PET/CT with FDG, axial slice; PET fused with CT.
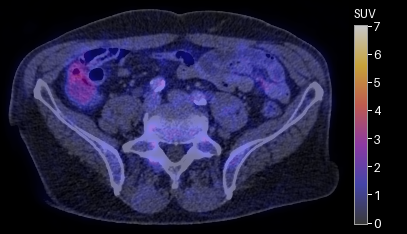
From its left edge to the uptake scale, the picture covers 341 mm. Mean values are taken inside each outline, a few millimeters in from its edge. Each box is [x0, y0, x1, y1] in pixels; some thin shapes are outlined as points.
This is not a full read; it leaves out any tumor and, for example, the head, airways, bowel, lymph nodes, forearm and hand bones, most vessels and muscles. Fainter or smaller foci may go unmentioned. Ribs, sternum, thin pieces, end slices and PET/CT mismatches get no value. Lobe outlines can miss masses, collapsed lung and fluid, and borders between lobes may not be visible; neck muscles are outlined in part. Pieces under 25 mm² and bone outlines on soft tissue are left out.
Pelvis.
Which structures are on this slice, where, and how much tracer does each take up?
The left iliac artery is at [192, 90, 207, 105]. Right iliac artery at [149, 77, 164, 92]. The left iliac vein is at [168, 90, 193, 106], SUVmean about 1.2. Right common iliac vein: [143, 93, 159, 109]. Left deep back muscles [182, 169, 221, 209]: SUVmean about 0.6. The right deep back muscles are at [126, 164, 168, 209], SUVmean about 0.7. Left gluteus medius, outline 312,107 316,109 316,119 305,139 284,159 250,179 240,179 240,170 246,160 256,150 284,135, SUVmean about 0.4. Right gluteus medius outline 38,106 44,106 101,157 104,176 71,153 52,134 40,116: SUVmean about 0.5. Left psoas [211, 93, 245, 129]: SUVmean about 1.0. The left iliacus is at outline 294,100 298,100 295,108 278,128 245,142 235,143 237,138 257,124 279,117, SUVmean about 0.7. The right iliopsoas is at [60, 95, 139, 140], SUVmean about 0.7. Left ilium outline 312,81 321,86 321,97 308,107 301,119 251,150 239,166 230,199 226,199 223,169 232,150 276,132 291,117: SUVmean about 1.0. Right ilium, outline 38,78 45,81 57,108 69,120 118,152 124,169 118,196 114,193 102,155 35,97, SUVmean about 1.0. Vertebra, [123, 115, 219, 186], SUVmean about 1.3.